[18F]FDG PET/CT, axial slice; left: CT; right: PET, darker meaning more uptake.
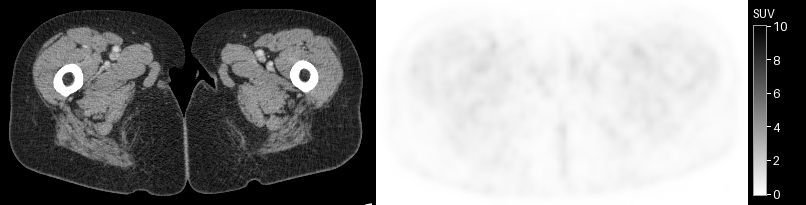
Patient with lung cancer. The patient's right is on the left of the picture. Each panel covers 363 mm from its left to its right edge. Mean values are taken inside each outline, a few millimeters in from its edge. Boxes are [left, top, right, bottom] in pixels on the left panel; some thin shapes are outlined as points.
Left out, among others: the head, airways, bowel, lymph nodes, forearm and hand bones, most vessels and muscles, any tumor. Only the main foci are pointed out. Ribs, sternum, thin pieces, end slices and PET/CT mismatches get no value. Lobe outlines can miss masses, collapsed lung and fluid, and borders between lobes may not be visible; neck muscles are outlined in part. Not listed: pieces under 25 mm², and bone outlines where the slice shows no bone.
Level of the upper thighs, below the pelvic bones.
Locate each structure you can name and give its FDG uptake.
| Structure | Location | Uptake |
|---|---|---|
| left gluteus maximus | [268, 117, 305, 151] | SUVmean 0.6 |
| right gluteus maximus | [57, 117, 127, 164] | SUVmean 0.5 |
| left femur | [290, 60, 318, 91] | SUVmean 0.6 |
| right femur | [53, 63, 82, 95] | SUVmean 0.7 |